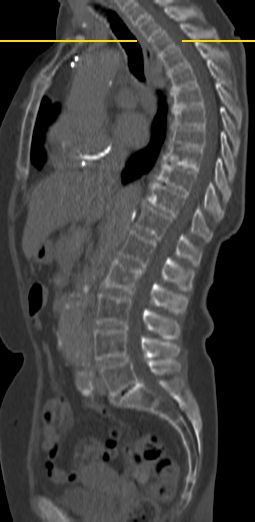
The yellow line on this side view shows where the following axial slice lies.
The line crosses the T3 vertebral body.
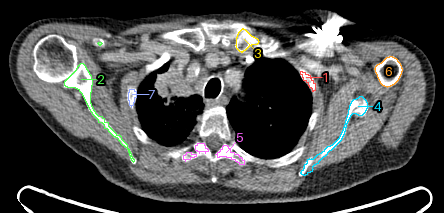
Transverse CT slice, soft-tissue window.
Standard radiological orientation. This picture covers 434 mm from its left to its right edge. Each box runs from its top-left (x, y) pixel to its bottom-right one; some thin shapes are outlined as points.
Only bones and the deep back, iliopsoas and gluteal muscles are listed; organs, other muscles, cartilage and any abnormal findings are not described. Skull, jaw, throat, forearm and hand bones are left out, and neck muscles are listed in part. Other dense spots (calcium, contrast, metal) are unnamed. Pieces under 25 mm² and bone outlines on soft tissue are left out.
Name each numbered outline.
1: left 2nd rib
2: right scapula
3: left clavicle
4: left scapula
5: T4 vertebra
6: left humerus
7: right 2nd rib
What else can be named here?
Part of T2: (212, 108) to (224, 111)
T3 vertebra: (200, 112) to (230, 139)
Left 1st rib: (265, 43) to (282, 57)
Left 3rd rib: (308, 114) to (316, 130)
Left 4th rib: outline (235, 145) (260, 160) (274, 160) (297, 149) (302, 148) (302, 150) (293, 161) (271, 166) (264, 162) (262, 164) (247, 159) (234, 148)
Right 1st rib: (148, 54) to (168, 71)
Right 3rd rib: (134, 128) to (148, 142)
Right 4th rib: (171, 152) to (178, 156)
Sternum: (200, 23) to (248, 40)
Right clavicle: (163, 27) to (204, 49)
Right humerus: (34, 35) to (77, 82)
Left deep back muscles: (219, 160) to (245, 177)
Right deep back muscles: (180, 157) to (208, 177)